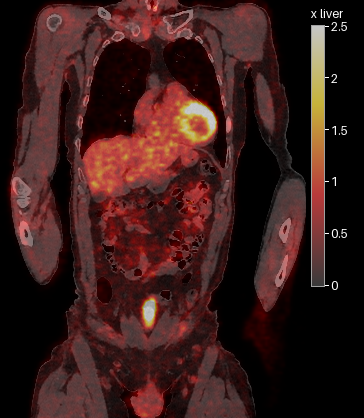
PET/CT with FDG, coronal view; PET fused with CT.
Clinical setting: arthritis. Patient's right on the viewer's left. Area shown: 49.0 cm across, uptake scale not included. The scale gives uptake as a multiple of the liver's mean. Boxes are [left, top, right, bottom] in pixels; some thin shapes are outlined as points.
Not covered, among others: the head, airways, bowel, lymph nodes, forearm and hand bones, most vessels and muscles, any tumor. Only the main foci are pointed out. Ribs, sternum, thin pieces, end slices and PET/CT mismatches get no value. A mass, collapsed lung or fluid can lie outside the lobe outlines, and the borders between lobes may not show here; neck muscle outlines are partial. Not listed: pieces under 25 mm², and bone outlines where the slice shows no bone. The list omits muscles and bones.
The plane lies in the front part of the trunk.
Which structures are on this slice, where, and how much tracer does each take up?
[{"structure": "urinary bladder", "location": "[144, 310, 154, 328]", "uptake": "peak above 2.5 times the liver's mean, the top of the scale"}, {"structure": "gallbladder", "location": "[92, 188, 108, 200]", "uptake": "mean uptake 0.4 times the liver's"}, {"structure": "liver", "location": "[82, 134, 189, 195]", "uptake": "mean uptake on this slice 1.0 times the whole liver's mean"}, {"structure": "right lower lobe", "location": "[81, 146, 85, 154]"}, {"structure": "right middle lobe", "location": "[81, 96, 138, 148]", "uptake": "mean uptake 0.1 times the liver's"}, {"structure": "left upper lobe", "location": "outline 181,36 186,39 196,40 201,44 215,71 225,119 226,152 223,164 220,162 214,148 219,126 213,109 202,102 201,99 190,92 185,84 174,77 164,57 164,49 167,44 179,39", "uptake": "mean uptake 0.1 times the liver's"}, {"structure": "right upper lobe", "location": "[88, 39, 148, 103]", "uptake": "mean uptake 0.1 times the liver's"}, {"structure": "stomach", "location": "[146, 169, 176, 193] and [181, 149, 199, 167]", "uptake": "mean uptake 0.5 times the liver's"}, {"structure": "myocardium", "location": "outline 189,103 198,103 205,106 216,121 215,135 205,145 192,145 184,142 175,127 178,114", "uptake": "mean uptake 1.8 times the liver's"}, {"structure": "right atrium", "location": "[133, 91, 151, 128]", "uptake": "mean uptake 0.7 times the liver's"}, {"structure": "left ventricle", "location": "[185, 109, 211, 142]", "uptake": "mean uptake 1.4 times the liver's"}, {"structure": "right ventricle", "location": "[147, 91, 191, 142]", "uptake": "mean uptake 0.9 times the liver's"}, {"structure": "aorta", "location": "[148, 74, 158, 88]"}, {"structure": "pulmonary artery", "location": "[167, 81, 184, 90]", "uptake": "mean uptake 0.8 times the liver's"}]
On PET there is increased uptake at [143, 300, 154, 323], in or next to the urinary bladder (peak above 2.5 times the liver's mean, the top of the scale).